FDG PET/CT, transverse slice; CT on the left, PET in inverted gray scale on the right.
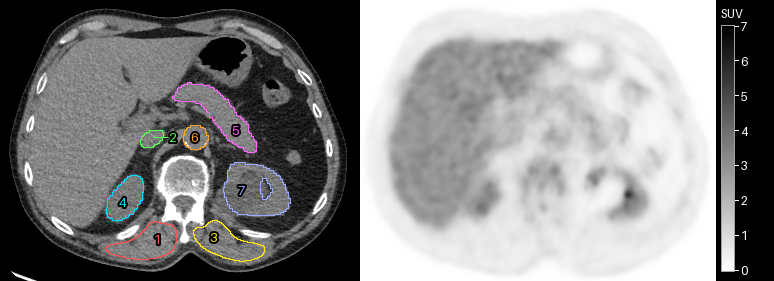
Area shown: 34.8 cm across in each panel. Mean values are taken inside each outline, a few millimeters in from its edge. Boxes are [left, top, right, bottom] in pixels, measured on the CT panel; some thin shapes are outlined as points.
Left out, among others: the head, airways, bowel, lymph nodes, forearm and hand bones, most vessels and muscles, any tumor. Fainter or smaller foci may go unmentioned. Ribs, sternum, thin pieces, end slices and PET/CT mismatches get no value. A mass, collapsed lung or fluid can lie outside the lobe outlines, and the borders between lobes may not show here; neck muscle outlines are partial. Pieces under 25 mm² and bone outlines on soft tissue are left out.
The slice passes through the abdomen.
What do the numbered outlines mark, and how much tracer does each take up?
1: right deep back muscles, SUVmean about 0.6
2: inferior vena cava, SUVmean about 2.0
3: left deep back muscles, SUVmean about 0.6
4: right kidney, SUVmean about 2.9
5: pancreas, SUVmean about 1.8
6: aorta, SUVmean about 2.0
7: left kidney, SUVmean about 1.6
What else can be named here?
Left adrenal gland: [218, 144, 234, 147]
Right adrenal gland: [140, 152, 148, 155]
Liver: [30, 36, 211, 228]; SUVmean about 2.9
Stomach: [195, 36, 251, 86]; SUVmean about 0.8
Portal and splenic vein: [126, 115, 154, 127] and [192, 105, 208, 117]
Vertebrae (parts of two levels): [158, 156, 207, 224] and [169, 211, 196, 241]; SUVmean about 2.2
Right ribs: [37, 74, 45, 92] and [26, 116, 32, 131] and [25, 164, 31, 184] and [51, 218, 72, 234] and [117, 226, 138, 238]
Left ribs: [298, 70, 311, 84] and [313, 104, 320, 117] and [327, 141, 331, 155] and [313, 194, 326, 213] and [241, 230, 269, 237]
Increased uptake in or close to the left kidney lies at [265, 190, 272, 198]; peak SUV 5.6 in this picture.